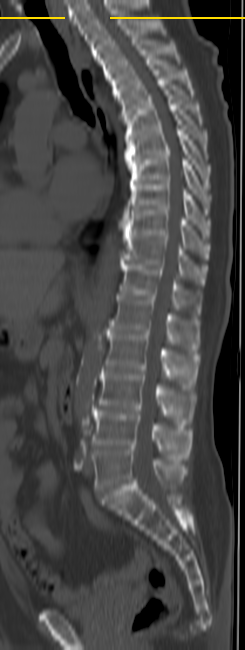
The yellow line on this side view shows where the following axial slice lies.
Level: T1.
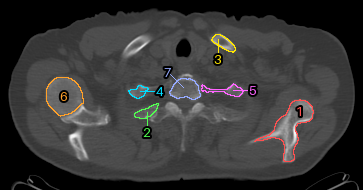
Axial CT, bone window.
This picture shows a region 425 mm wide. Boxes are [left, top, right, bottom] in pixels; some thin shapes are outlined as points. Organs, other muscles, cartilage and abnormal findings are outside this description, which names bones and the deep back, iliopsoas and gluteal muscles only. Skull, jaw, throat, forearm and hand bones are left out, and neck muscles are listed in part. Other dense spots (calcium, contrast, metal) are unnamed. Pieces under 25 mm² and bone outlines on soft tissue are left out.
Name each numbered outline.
1: left scapula
2: right 2nd rib
3: left clavicle
4: right 1st rib
5: left 1st rib
6: right humerus
7: T1 vertebra
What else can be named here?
Part of C7: [181, 74, 191, 77]
Part of T2: [190, 103, 218, 123] and [150, 102, 180, 122] and [181, 139, 184, 150] and [183, 124, 185, 134]
Left 2nd rib: [212, 106, 244, 120]
Right clavicle: [123, 35, 149, 58]
Right scapula: [60, 104, 108, 159]
Left deep back muscles: [189, 119, 215, 149]
Right deep back muscles: [154, 118, 178, 147]